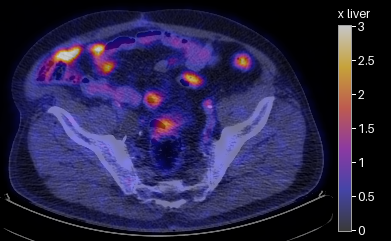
PET/CT with FDG, axial slice; fused image.
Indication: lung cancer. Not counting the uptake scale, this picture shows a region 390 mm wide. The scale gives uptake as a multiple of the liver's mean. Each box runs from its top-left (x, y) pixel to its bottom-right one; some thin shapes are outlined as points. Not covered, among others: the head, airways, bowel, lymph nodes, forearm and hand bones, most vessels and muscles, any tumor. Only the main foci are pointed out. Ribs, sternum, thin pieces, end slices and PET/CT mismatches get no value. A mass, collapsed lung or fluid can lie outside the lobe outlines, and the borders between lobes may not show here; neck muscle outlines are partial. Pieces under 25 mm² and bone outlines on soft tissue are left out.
The slice passes through the pelvis.
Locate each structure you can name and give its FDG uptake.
The left iliac artery is at (204, 100) to (212, 113). Right iliac artery at (112, 102) to (119, 110). Left iliac vein at (205, 114) to (214, 128). Right iliac vein: (119, 110) to (124, 116). Left paraspinal muscles at (185, 203) to (194, 212). Right paraspinal muscles: (148, 204) to (162, 212). The left gluteus maximus is at (205, 170) to (292, 213), about 0.3 x liver. The right gluteus maximus is at (46, 178) to (138, 216), about 0.3 x liver. Left gluteus medius, (234, 113) to (302, 173), about 0.4 x liver. Right gluteus medius (29, 124) to (105, 179): about 0.4 x liver. The left gluteus minimus is at outline (276, 104) (287, 106) (290, 109) (289, 115) (270, 136) (246, 147) (246, 141) (265, 125), about 0.4 x liver. Right gluteus minimus outline (47, 116) (52, 117) (71, 139) (91, 151) (95, 159) (91, 160) (61, 144) (43, 123): about 0.5 x liver. The left iliopsoas muscle is at (216, 83) to (272, 125), about 0.4 x liver. Right iliopsoas muscle, (57, 97) to (115, 134), about 0.4 x liver. Left iliac bone, outline (267, 97) (273, 97) (273, 100) (264, 124) (241, 145) (211, 190) (209, 171) (223, 130) (248, 118), about 0.4 x liver. Right iliac bone, outline (51, 107) (66, 111) (83, 129) (95, 134) (110, 135) (120, 143) (131, 168) (131, 186) (125, 192) (98, 156) (67, 134) (59, 120) (48, 112), about 0.6 x liver. Sacrum, (132, 167) to (209, 207), about 0.4 x liver.
There is increased uptake outside the named organs at (54, 47) to (80, 62), (92, 45) to (103, 55), (186, 75) to (198, 82), (104, 64) to (112, 71), (239, 58) to (246, 64) and (149, 96) to (156, 101) (brightest of these: peak above the display maximum of 3 x liver).